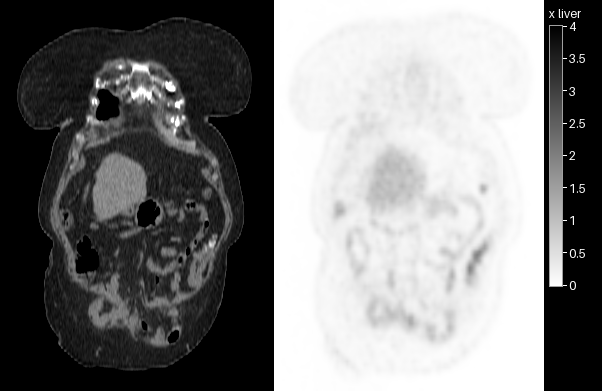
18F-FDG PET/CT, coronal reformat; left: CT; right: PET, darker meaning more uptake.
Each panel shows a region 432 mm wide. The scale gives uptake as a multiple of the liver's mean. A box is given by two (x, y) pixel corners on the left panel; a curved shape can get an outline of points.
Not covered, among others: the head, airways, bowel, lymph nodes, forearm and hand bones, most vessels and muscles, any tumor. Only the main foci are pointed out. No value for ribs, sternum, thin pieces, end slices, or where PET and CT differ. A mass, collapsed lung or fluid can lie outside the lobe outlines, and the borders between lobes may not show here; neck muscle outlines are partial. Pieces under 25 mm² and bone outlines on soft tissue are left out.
The plane lies in the front part of the trunk.
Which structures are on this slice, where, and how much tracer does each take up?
On this slice:
- Liver: (92, 150)-(147, 218) and (83, 185)-(88, 202) and (92, 131)-(97, 137); mean uptake on this slice 0.9 times the whole liver's mean
- Right middle lobe: (96, 91)-(118, 118)
- Stomach: (121, 200)-(164, 227); mean uptake 0.4 times the liver's
- Sternum: (127, 63)-(153, 99)
- Right rib: (92, 97)-(96, 102)